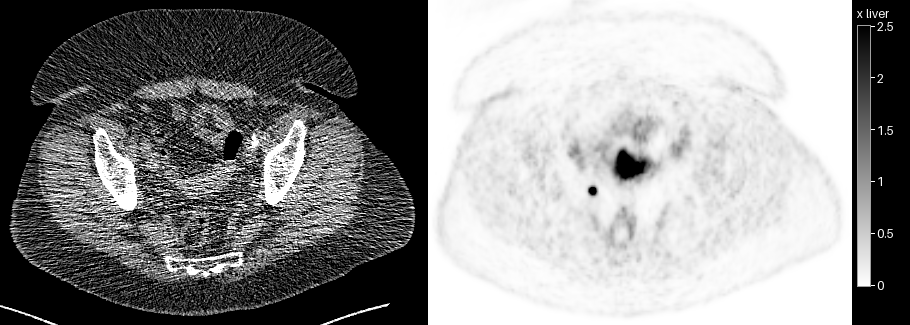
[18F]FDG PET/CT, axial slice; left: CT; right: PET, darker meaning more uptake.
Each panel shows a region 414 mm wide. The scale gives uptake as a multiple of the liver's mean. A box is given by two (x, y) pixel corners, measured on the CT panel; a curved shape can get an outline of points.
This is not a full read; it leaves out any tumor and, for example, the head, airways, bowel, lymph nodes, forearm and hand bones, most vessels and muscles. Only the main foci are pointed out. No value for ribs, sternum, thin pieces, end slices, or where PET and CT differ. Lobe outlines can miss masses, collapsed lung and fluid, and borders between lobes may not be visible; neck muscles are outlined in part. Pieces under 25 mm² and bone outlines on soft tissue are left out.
The slice passes through the pelvis.
| Structure | Location | Uptake |
|---|---|---|
| left external iliac artery | (252, 127)-(260, 145) | - |
| right external iliac artery | (141, 136)-(151, 154) | - |
| left external iliac vein | (242, 139)-(255, 160) | - |
| right external iliac vein | (145, 150)-(158, 171) | - |
| left gluteus maximus | outline (346, 199) (349, 199) (352, 209) (348, 222) (265, 268) (258, 271) (245, 268) (247, 256) (276, 230) | mean uptake 0.2 times the liver's |
| right gluteus maximus | outline (53, 206) (83, 216) (140, 244) (157, 256) (163, 264) (163, 274) (150, 277) (82, 242) (54, 220) | mean uptake 0.2 times the liver's |
| left gluteus medius | (289, 127)-(357, 214) | mean uptake 0.2 times the liver's |
| right gluteus medius | (41, 139)-(89, 211) | mean uptake 0.2 times the liver's |
| left gluteus minimus | (295, 125)-(326, 192) | mean uptake 0.2 times the liver's |
| right gluteus minimus | outline (76, 133) (86, 141) (90, 171) (106, 187) (112, 203) (91, 194) (74, 174) (68, 149) (70, 138) | mean uptake 0.2 times the liver's |
| left iliopsoas | (261, 107)-(311, 149) | mean uptake 0.2 times the liver's |
| right iliopsoas | (88, 118)-(137, 160) | mean uptake 0.2 times the liver's |
| left ilium | (264, 121)-(305, 203) | mean uptake 0.3 times the liver's |
| right ilium | (93, 130)-(137, 209) | mean uptake 0.3 times the liver's |
| sacrum | (164, 252)-(241, 274) | mean uptake 0.2 times the liver's |
Further areas of uptake in the abdomen or pelvis: (187, 150)-(217, 178) and (161, 187)-(168, 194); brightest of these: peak above 2.5 times the liver's mean, the top of the scale.